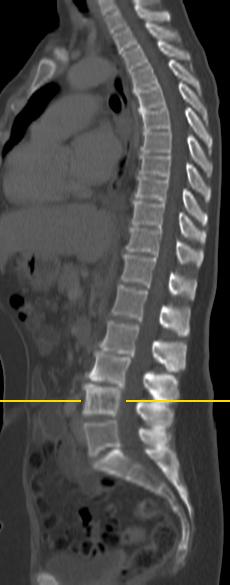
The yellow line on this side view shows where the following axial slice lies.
The slice is at L4.
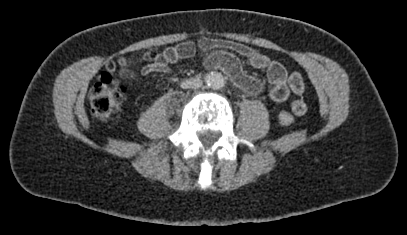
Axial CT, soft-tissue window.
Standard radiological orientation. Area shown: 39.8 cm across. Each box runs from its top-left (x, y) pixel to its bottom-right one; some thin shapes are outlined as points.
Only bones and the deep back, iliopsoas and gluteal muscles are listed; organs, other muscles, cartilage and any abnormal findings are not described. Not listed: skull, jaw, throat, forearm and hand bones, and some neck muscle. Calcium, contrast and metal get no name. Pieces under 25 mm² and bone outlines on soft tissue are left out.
On this slice:
Part of L3: (198, 166) to (209, 186) and (184, 146) to (197, 157) and (218, 149) to (228, 158)
L4: (170, 93) to (252, 158)
Left paraspinal muscles: (215, 150) to (271, 189)
Right paraspinal muscles: (135, 147) to (197, 188)
Left psoas muscle: (238, 101) to (268, 138)
Right psoas muscle: (140, 93) to (179, 135)